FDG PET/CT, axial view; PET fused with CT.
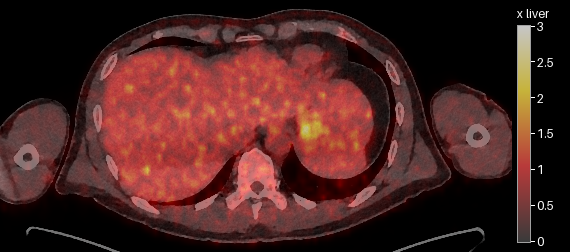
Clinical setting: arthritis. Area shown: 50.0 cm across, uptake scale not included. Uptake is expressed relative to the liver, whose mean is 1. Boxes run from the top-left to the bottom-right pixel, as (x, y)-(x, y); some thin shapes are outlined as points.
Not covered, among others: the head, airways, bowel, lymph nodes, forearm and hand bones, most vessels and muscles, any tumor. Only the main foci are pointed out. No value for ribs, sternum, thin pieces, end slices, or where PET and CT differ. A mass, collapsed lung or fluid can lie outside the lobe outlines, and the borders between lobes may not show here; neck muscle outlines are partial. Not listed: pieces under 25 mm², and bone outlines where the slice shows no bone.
Level of the lung bases and upper abdomen.
| Structure | Location | Uptake |
|---|---|---|
| liver | (103, 46)-(344, 200) | mean uptake on this slice 1.0 times the whole liver's mean |
| left lower lobe | outline (379, 71) (387, 72) (395, 100) (392, 137) (380, 171) (363, 189) (350, 196) (320, 200) (302, 197) (288, 185) (282, 174) (282, 164) (292, 147) (308, 174) (330, 181) (358, 177) (381, 156) (390, 131) (391, 100) (387, 81) | mean uptake 0.3 times the liver's |
| right lower lobe | outline (230, 158) (234, 160) (228, 177) (214, 194) (185, 205) (169, 203) (185, 200) (201, 192) (215, 179) | - |
| right middle lobe | (143, 37)-(195, 47) | - |
| left upper lobe | (347, 41)-(384, 70) | - |
| spleen | (302, 94)-(374, 179) | mean uptake 1.0 times the liver's |
| stomach | (295, 108)-(331, 157) | mean uptake 1.5 times the liver's; within 1 cm of its outline or inside it: peak uptake 2.6 times the liver's mean |
| right ventricle | (292, 45)-(317, 69) | mean uptake 0.7 times the liver's |
| aorta | (265, 132)-(289, 154) | mean uptake 0.8 times the liver's |
| inferior vena cava | (224, 134)-(246, 151) | mean uptake 0.8 times the liver's |
| left deep back muscles | (260, 202)-(323, 228) | mean uptake 0.4 times the liver's |
| right deep back muscles | (192, 202)-(251, 228) | mean uptake 0.4 times the liver's |
| left humerus | (467, 124)-(490, 146) | mean uptake 0.2 times the liver's |
| right humerus | (14, 144)-(39, 169) | mean uptake 0.2 times the liver's |
| sternum | (240, 35)-(260, 39) | - |
| vertebrae (parts of two levels) | (226, 149)-(286, 209) and (252, 203)-(261, 220) | mean uptake 1.0 times the liver's |
| right ribs | (101, 53)-(116, 78) and (94, 105)-(100, 131) and (106, 155)-(116, 178) and (194, 195)-(217, 209) and (132, 196)-(157, 214) | - |
| left ribs | (337, 27)-(353, 41) and (386, 61)-(399, 83) and (395, 102)-(404, 124) and (388, 141)-(396, 166) and (349, 186)-(374, 206) and (293, 195)-(316, 208) | - |